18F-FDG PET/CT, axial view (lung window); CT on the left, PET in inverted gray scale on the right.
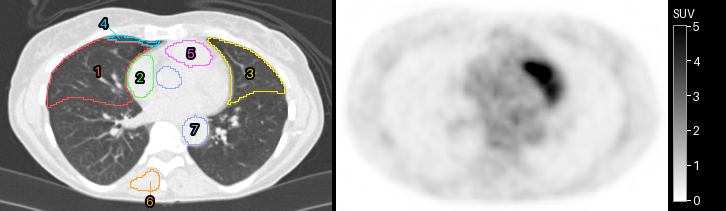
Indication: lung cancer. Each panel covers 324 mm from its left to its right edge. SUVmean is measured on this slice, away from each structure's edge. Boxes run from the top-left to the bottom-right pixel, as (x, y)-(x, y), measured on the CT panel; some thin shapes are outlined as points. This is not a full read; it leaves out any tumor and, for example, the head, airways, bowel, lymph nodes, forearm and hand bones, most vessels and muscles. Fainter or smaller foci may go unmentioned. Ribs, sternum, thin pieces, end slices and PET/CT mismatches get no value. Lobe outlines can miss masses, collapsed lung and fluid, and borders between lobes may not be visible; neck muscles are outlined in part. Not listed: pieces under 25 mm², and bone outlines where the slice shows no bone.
Thoracic level.
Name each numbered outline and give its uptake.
1: right middle lobe, SUVmean about 0.4
2: right atrium, SUVmean about 1.7
3: left upper lobe, SUVmean about 0.4
4: right upper lobe
5: right ventricle, SUVmean about 1.8
6: right deep back muscles, SUVmean about 0.9
7: aorta, SUVmean about 1.8
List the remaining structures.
Left lower lobe: (187, 92)-(287, 185); SUVmean about 0.5
Right lower lobe: (48, 98)-(150, 184); SUVmean about 0.5
Myocardium: (190, 65)-(226, 101); over SUV 5, where the scale ends
Left atrium: (145, 89)-(206, 117); SUVmean about 1.7
Left ventricle: (187, 71)-(203, 88)
Left deep back muscles: (170, 169)-(204, 191); SUVmean about 0.7
Sternum: (147, 26)-(179, 39)
Vertebrae (parts of two levels): (148, 122)-(181, 153) and (148, 159)-(183, 174) and (160, 180)-(166, 188); SUVmean about 1.9
Right ribs: (90, 34)-(99, 39) and (47, 55)-(61, 71) and (39, 86)-(46, 104) and (47, 125)-(55, 147) and (141, 149)-(149, 162) and (80, 177)-(115, 190)
Left ribs: (224, 34)-(247, 47) and (277, 69)-(289, 87) and (288, 103)-(293, 119) and (274, 134)-(286, 156) and (219, 175)-(253, 191)